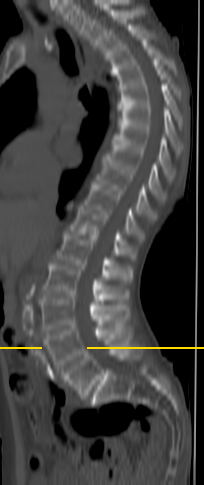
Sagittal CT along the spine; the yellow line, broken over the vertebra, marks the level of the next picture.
The slice is at L4.
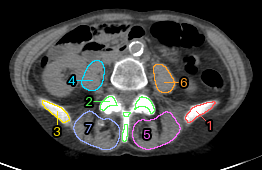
Axial CT, soft-tissue window.
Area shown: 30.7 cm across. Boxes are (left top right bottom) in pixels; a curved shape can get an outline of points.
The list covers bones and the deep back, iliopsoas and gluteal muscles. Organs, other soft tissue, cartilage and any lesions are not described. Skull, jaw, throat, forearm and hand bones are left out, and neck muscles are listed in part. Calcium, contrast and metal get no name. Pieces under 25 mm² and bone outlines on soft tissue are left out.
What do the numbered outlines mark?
1: left iliac bone
2: L5
3: right iliac bone
4: right psoas muscle
5: left paraspinal muscles
6: left psoas muscle
7: right paraspinal muscles
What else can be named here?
L4: (111 59 146 89) and (135 107 149 114) and (105 106 118 113) and (124 117 127 123)